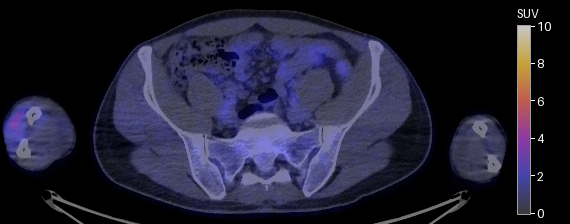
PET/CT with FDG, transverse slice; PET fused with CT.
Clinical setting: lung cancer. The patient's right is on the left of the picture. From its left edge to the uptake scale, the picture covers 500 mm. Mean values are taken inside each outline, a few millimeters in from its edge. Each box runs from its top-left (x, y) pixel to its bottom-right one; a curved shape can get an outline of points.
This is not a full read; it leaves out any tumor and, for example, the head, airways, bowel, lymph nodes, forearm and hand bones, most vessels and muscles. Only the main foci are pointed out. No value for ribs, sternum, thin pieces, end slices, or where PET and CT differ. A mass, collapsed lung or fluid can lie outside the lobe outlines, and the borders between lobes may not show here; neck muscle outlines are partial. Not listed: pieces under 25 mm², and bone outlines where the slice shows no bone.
Pelvic level.
| Structure | Location | Uptake |
|---|---|---|
| right iliac artery | (224, 88) to (234, 99) | - |
| left iliac vein | (288, 103) to (309, 121) | SUVmean 1.3 |
| right iliac vein | (219, 102) to (233, 121) | SUVmean 1.8 |
| left deep back muscles | (271, 184) to (298, 201) | SUVmean 0.7 |
| right deep back muscles | (230, 185) to (261, 203) | SUVmean 0.7 |
| left gluteus maximus | outline (381, 144) (388, 146) (389, 155) (378, 169) (338, 192) (325, 192) (347, 165) | SUVmean 0.7 |
| right gluteus maximus | outline (134, 149) (150, 153) (186, 176) (196, 187) (198, 195) (181, 192) (141, 170) (130, 158) | SUVmean 0.7 |
| left gluteus medius | outline (391, 64) (405, 79) (408, 98) (405, 116) (397, 126) (353, 157) (340, 160) (341, 148) (351, 130) (382, 98) (387, 69) | SUVmean 0.7 |
| right gluteus medius | outline (122, 80) (128, 83) (138, 106) (182, 148) (187, 159) (186, 167) (171, 165) (156, 151) (119, 130) (114, 120) (114, 103) (117, 86) | SUVmean 0.9 |
| right gluteus minimus | (132, 65) to (151, 112) | - |
| left iliopsoas | (293, 52) to (372, 122) | SUVmean 0.6 |
| right iliopsoas | (153, 67) to (223, 131) | SUVmean 0.6 |
| left ilium | outline (371, 41) (382, 46) (378, 65) (379, 92) (344, 133) (329, 177) (313, 193) (305, 195) (303, 185) (309, 164) (321, 147) (323, 128) (344, 124) (361, 106) (370, 90) (373, 80) | SUVmean 1.1 |
| right ilium | outline (142, 47) (151, 49) (151, 84) (159, 106) (182, 129) (202, 136) (204, 154) (222, 180) (224, 194) (221, 198) (211, 198) (196, 182) (182, 138) (147, 102) (143, 93) (145, 73) (137, 55) | SUVmean 1.1 |
| sacrum | (205, 125) to (321, 181) and (242, 170) to (289, 187) | SUVmean 1.4 |
| vertebra | (251, 113) to (272, 118) | - |